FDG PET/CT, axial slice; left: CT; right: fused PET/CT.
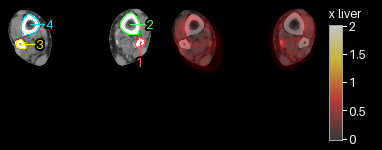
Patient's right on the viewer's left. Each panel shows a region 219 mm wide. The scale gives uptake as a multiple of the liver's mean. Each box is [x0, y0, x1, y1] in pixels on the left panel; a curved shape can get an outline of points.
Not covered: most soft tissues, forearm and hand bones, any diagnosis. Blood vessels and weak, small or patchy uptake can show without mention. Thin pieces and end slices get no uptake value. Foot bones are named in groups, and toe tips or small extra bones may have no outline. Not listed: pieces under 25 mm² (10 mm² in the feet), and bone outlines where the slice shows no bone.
The slice passes through the lower legs.
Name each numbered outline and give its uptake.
1: left fibula
2: left tibia, mean uptake 0.1 times the liver's
3: right fibula
4: right tibia, mean uptake 0.2 times the liver's